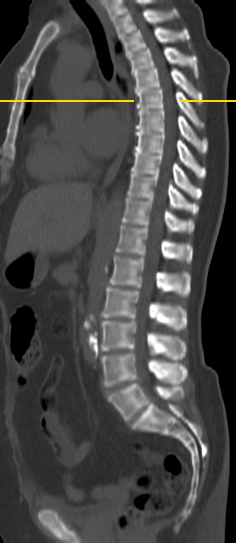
The yellow line on this side view shows where the following axial slice lies.
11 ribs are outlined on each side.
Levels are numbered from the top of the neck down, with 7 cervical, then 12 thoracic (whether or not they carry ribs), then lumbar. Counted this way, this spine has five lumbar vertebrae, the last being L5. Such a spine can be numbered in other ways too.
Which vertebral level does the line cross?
Level: T6.
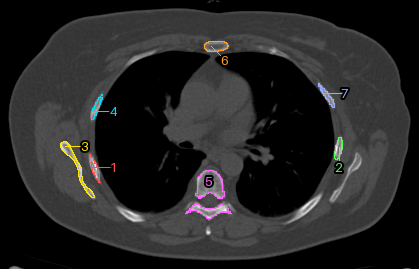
Axial CT, bone window.
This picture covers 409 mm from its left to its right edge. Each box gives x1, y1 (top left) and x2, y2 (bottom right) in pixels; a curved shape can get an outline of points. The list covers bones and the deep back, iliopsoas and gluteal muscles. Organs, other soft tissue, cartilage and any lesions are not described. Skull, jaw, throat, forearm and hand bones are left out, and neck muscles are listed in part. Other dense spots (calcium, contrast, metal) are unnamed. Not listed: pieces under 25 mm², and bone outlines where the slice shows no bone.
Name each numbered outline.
1: right 5th rib
2: left 5th rib
3: right scapula
4: right 4th rib
5: T6 vertebra
6: sternum
7: left 4th rib
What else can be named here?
Part of T5: x1=206 y1=227 x2=210 y2=233
Left 3rd rib: x1=269 y1=48 x2=288 y2=58
Left 6th rib: x1=285 y1=194 x2=321 y2=224
Right 3rd rib: x1=126 y1=50 x2=154 y2=66
Right 6th rib: x1=117 y1=207 x2=144 y2=221
Left scapula: outline 356,153 361,158 359,167 349,175 339,195 331,201 330,198 333,192 342,183
Left deep back muscles: x1=214 y1=216 x2=251 y2=236
Right deep back muscles: x1=166 y1=214 x2=204 y2=235